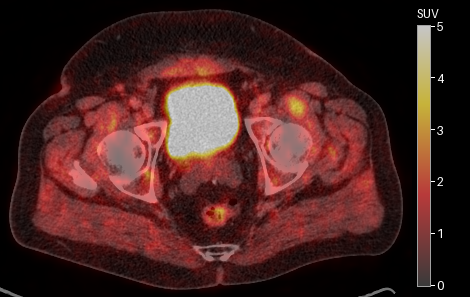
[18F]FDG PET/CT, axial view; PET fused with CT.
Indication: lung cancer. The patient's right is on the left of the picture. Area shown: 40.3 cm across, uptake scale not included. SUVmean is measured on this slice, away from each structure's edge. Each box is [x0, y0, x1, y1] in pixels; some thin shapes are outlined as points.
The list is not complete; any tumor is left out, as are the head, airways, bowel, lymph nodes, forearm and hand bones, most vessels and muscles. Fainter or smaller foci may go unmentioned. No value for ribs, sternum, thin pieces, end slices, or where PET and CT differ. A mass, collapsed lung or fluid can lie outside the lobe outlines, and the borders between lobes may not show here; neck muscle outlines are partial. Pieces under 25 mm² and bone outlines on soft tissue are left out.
The slice passes through the pelvis.
| Structure | Location | Uptake |
|---|---|---|
| urinary bladder | [168, 81, 238, 158] | peak above SUV 5, the top of the scale |
| left external iliac or femoral artery | [260, 92, 270, 103] | - |
| right femoral artery | [129, 98, 139, 108] | - |
| left external iliac or femoral vein | [249, 99, 262, 114] | - |
| right external iliac or femoral vein | [141, 102, 154, 117] | - |
| left gluteus maximus | [241, 176, 379, 260] | SUVmean 1.1 |
| right gluteus maximus | [38, 190, 191, 266] | SUVmean 1.2 |
| left gluteus medius | [332, 165, 350, 181] | - |
| right gluteus medius | [44, 144, 76, 186] | SUVmean 1.6 |
| left gluteus minimus | [325, 119, 336, 157] | - |
| left iliopsoas | [269, 90, 311, 118] | SUVmean 2.2 |
| right iliopsoas | [97, 102, 130, 124] | SUVmean 1.5 |
| left hip bone around the acetabulum | [245, 116, 307, 195] | SUVmean 1.4 |
| right hip bone around the acetabulum | [111, 121, 167, 201] | SUVmean 1.4 |
| sacrum | [194, 244, 237, 260] | SUVmean 0.5 |
| left femur | [267, 121, 312, 165] | SUVmean 0.8 |
| right femur | [96, 130, 144, 176] and [68, 161, 97, 191] | SUVmean 0.7 |